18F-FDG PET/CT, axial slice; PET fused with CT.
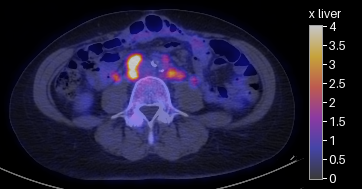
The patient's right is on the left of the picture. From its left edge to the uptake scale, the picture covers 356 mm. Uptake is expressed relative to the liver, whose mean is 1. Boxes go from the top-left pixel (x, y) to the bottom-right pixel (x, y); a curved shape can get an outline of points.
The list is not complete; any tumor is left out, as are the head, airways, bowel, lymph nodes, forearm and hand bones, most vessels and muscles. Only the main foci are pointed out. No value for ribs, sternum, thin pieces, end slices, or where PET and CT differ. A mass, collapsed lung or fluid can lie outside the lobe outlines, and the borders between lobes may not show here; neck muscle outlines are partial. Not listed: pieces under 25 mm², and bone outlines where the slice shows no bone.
Abdomen.
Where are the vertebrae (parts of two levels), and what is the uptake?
At (112, 76) to (186, 127) and (158, 115) to (165, 122) and (134, 117) to (142, 124); mean uptake 1.0 times the liver's.
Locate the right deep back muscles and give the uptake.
At (97, 123) to (146, 158); mean uptake 0.4 times the liver's.
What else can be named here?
Left deep back muscles: (157, 120) to (204, 158); mean uptake 0.3 times the liver's
Right psoas: (102, 77) to (128, 112); mean uptake 0.4 times the liver's
Right common iliac artery: (150, 58) to (159, 66)
Left psoas: (174, 81) to (200, 110); mean uptake 0.3 times the liver's
Left common iliac artery: (159, 63) to (166, 71)
Inferior vena cava: (140, 61) to (150, 74)
Right kidney: (76, 93) to (91, 110)
Further areas of uptake in the abdomen or pelvis: (127, 53) to (141, 79), (167, 69) to (182, 77) and (113, 74) to (118, 80); brightest of these: peak above 4 times the liver's mean, the top of the scale.